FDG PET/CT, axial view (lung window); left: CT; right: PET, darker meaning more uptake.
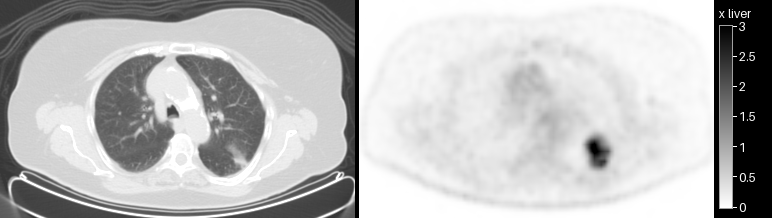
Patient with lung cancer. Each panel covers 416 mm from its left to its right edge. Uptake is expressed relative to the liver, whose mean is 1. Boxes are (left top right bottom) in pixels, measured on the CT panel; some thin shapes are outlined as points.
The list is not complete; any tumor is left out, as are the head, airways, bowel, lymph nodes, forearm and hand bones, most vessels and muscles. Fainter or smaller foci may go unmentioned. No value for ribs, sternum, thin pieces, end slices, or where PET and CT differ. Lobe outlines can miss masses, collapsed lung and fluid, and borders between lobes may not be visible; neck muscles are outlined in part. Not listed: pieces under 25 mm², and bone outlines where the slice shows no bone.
The slice passes through the chest.
On this slice:
- Left lower lobe: (198 146 239 177)
- Right lower lobe: (114 137 171 173); mean uptake 0.3 times the liver's
- Left upper lobe: (176 55 264 159); mean uptake 0.3 times the liver's
- Right upper lobe: (94 53 173 160); mean uptake 0.3 times the liver's
- Aorta: outline 167,69 180,71 184,75 186,88 193,102 191,106 207,122 208,137 202,142 195,142 187,133 186,108 169,95 160,80 160,74; mean uptake 0.8 times the liver's
- Left deep back muscles: (184 171 204 184)
- Right deep back muscles: (151 170 176 184); mean uptake 0.4 times the liver's
- Left scapula: outline 290,130 294,130 295,133 288,137 286,145 280,155 259,173 260,179 252,181 248,181 247,179 246,181 248,177 254,176 261,168 270,163 278,155 284,146 286,134
- Right scapula: outline 62,125 68,126 71,128 73,139 77,149 83,155 85,155 92,160 99,169 105,171 110,171 113,174 112,177 109,177 107,175 105,175 108,176 109,175 108,173 94,174 93,172 96,171 96,168 88,158 81,156 76,151 70,133 64,130 61,127
- Sternum: (169 43 194 53)
- Vertebrae (parts of two levels): (175 134 187 139) and (157 139 196 174)
- Right ribs: (133 51 141 55) and (90 85 97 104) and (88 114 93 133) and (97 146 112 169) and (164 149 169 158)
- Left ribs: (221 54 232 62) and (255 87 263 100) and (267 107 272 119) and (264 120 270 139) and outline 259,153 259,157 247,177 237,183 221,184 211,180 211,178 231,179 236,177 249,166
Focal uptake in the left lung field, in or next to the left upper lobe, at (227 137 250 167): peak over 3 x liver, where the scale ends.